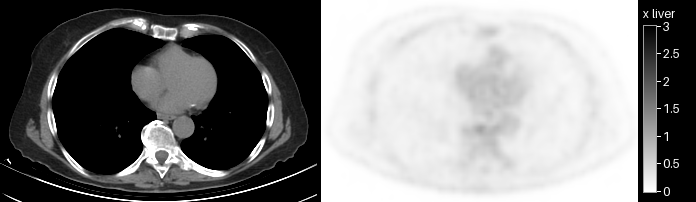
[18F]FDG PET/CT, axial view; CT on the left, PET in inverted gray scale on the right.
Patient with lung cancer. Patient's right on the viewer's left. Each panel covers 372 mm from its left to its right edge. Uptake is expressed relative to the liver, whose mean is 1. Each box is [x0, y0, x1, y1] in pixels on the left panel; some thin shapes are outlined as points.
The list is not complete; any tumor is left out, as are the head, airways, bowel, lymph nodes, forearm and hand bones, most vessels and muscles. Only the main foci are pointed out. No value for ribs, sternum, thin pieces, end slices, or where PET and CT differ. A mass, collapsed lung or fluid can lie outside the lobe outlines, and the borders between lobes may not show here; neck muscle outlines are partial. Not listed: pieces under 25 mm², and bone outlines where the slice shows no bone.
Thoracic level.
Anatomy and uptake:
Lower lobe of the left lung: [182, 64, 266, 169]; about 0.2 x liver
Lower lobe of the right lung: [52, 80, 155, 173]; about 0.2 x liver
Middle lobe of the right lung: [57, 29, 161, 91]; about 0.2 x liver
Upper lobe of the left lung: [183, 35, 251, 84]; about 0.1 x liver
Heart muscle: outline 193,56 208,58 215,66 218,76 214,95 200,107 193,104 209,88 210,74 207,67 197,62 183,75 170,77
Left atrium: [154, 90, 192, 112]; about 0.7 x liver
Right atrium: [129, 63, 162, 101]; about 0.7 x liver
Left ventricle: [168, 63, 209, 103]; about 0.6 x liver
Right ventricle: [153, 46, 193, 79]; about 0.6 x liver
Aorta: [173, 116, 193, 138]; about 0.7 x liver
Left paraspinal muscles: [166, 167, 198, 183]; about 0.2 x liver
Right paraspinal muscles: [131, 168, 157, 184]; about 0.3 x liver
Sternum: [151, 25, 177, 39]
Vertebrae (parts of two levels): [142, 121, 186, 169] and [153, 165, 168, 176]
Right ribs: [69, 32, 96, 55] and [47, 76, 56, 97] and [48, 112, 56, 135] and [63, 149, 87, 176] and outline 144,150 147,155 135,170 117,176 119,172 132,164
Left ribs: [235, 40, 255, 61] and [262, 74, 270, 94] and [266, 106, 273, 127] and [249, 140, 264, 161] and outline 177,146 185,156 197,165 224,174 210,175 190,168 174,153